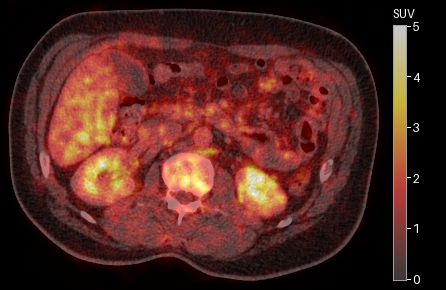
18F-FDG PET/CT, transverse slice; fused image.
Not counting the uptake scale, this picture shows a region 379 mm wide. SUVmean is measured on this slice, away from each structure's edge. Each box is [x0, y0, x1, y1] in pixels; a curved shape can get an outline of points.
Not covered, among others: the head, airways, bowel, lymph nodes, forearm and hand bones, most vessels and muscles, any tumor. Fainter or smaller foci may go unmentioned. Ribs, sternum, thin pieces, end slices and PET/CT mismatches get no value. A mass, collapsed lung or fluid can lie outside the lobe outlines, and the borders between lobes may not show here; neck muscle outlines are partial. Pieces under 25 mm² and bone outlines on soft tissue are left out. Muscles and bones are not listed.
The slice passes through the abdomen.
On this slice:
- Gallbladder: [100, 49, 146, 92]; mean SUV 1.0, below the liver
- Left kidney: [235, 167, 287, 215]; mean SUV 3.3, above the liver
- Right kidney: [70, 147, 134, 205]; mean SUV 2.6, similar to the liver
- Liver: [49, 56, 117, 165]; mean SUV 2.4
- Pancreas: [161, 104, 202, 118]; mean SUV 2.2, similar to the liver
- Aorta: [194, 127, 213, 145]; mean SUV 1.8, below the liver
- IVC: [152, 123, 180, 143]; mean SUV 1.6, below the liver
On PET there is increased uptake at [248, 170, 263, 201], in or next to the left kidney (peak above the display maximum of SUV 5). On PET there is increased uptake at [86, 183, 92, 189] and [98, 160, 105, 168], in or next to the right kidney (highest among them: peak above the display maximum of SUV 5).